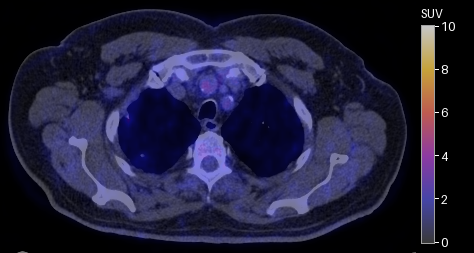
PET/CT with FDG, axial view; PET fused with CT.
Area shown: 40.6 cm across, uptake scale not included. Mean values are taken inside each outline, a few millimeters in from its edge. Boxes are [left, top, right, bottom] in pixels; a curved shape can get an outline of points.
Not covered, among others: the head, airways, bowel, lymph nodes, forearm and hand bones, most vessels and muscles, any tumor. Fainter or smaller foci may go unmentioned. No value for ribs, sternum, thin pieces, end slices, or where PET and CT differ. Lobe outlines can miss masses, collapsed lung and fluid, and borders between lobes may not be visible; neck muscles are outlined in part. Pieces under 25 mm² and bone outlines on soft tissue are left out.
Thoracic level.
Structures:
- Left upper lobe: [222, 85, 301, 174]; SUVmean 0.8
- Right upper lobe: [119, 89, 200, 172]; SUVmean 0.9
- Left deep back muscles: [215, 176, 247, 201]; SUVmean 1.2
- Right deep back muscles: [167, 176, 204, 201]; SUVmean 1.2
- Left clavicle: [227, 68, 240, 77]
- Right clavicle: [175, 68, 187, 79]
- Left scapula: outline 334,153 345,155 347,160 337,163 329,180 309,195 307,211 300,213 290,206 279,207 273,213 268,211 274,201 300,197 322,182 328,175 330,157; SUVmean 1.0
- Right scapula: outline 71,137 86,141 84,162 94,178 107,188 125,193 134,205 133,210 115,199 103,204 93,200 96,185 82,166 81,151 70,144; SUVmean 1.2
- Sternum: [180, 49, 235, 69]
- Vertebra: [187, 133, 231, 188]; SUVmean 2.3
- Right ribs: [145, 59, 169, 88] and [107, 112, 118, 141] and [187, 149, 191, 158] and [116, 156, 134, 175]
- Left ribs: [245, 58, 264, 84] and [295, 99, 311, 128] and [293, 149, 309, 171]